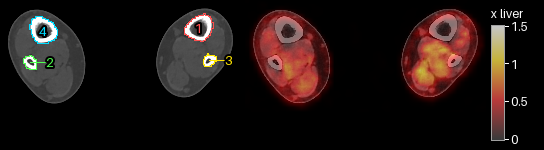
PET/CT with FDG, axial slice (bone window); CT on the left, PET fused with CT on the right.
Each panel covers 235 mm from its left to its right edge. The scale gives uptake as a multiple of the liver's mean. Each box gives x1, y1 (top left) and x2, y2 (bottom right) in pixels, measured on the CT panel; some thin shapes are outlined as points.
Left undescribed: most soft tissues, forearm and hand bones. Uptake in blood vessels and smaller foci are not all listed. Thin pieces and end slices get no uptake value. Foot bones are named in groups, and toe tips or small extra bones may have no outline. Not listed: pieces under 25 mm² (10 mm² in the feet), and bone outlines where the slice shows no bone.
The slice passes through the lower legs.
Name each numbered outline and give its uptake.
1: left tibia, about 0.1 x liver
2: right fibula
3: left fibula
4: right tibia, about 0.1 x liver